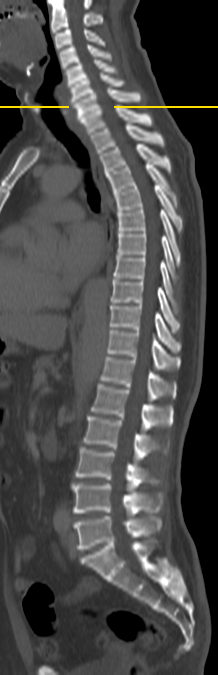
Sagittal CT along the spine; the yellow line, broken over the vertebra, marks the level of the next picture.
Level: C7.
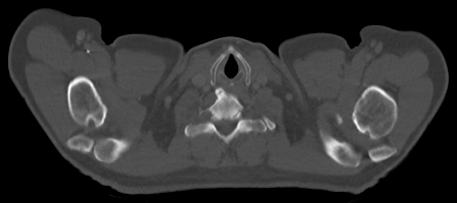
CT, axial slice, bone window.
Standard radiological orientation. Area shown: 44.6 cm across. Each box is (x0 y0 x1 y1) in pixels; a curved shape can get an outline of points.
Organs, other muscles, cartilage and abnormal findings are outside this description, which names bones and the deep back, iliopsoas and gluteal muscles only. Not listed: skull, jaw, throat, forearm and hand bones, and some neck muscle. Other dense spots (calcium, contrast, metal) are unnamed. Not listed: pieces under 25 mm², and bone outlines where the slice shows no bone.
[{"structure": "C7 vertebra", "location": "(208 88 242 119)"}, {"structure": "part of T1", "location": "outline 245,118 261,120 265,130 237,131 227,142 215,131 202,131 193,136 186,136 185,133 188,125 212,123 220,135 227,137 233,133 237,123"}, {"structure": "left 1st rib", "location": "(262 118 275 128)"}, {"structure": "left clavicle", "location": "(320 130 359 166)"}, {"structure": "right clavicle", "location": "(94 138 132 162)"}, {"structure": "left humerus", "location": "(351 85 397 141)"}, {"structure": "right humerus", "location": "(67 75 106 130)"}, {"structure": "left scapula", "location": "(368 144 395 162) and (336 114 341 123)"}, {"structure": "right scapula", "location": "(67 131 95 152)"}, {"structure": "left deep back muscles", "location": "(234 135 262 162)"}, {"structure": "right deep back muscles", "location": "(191 137 219 162)"}]